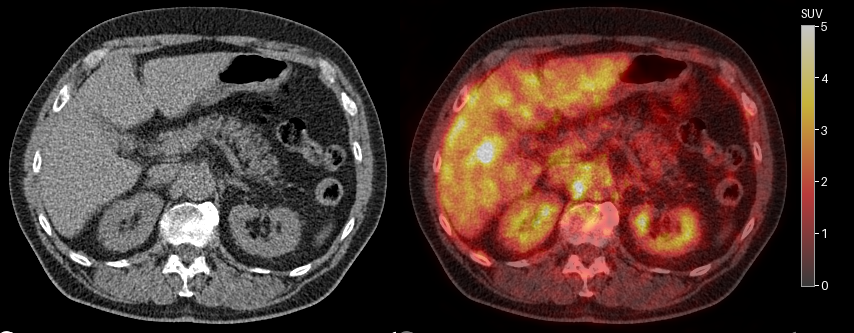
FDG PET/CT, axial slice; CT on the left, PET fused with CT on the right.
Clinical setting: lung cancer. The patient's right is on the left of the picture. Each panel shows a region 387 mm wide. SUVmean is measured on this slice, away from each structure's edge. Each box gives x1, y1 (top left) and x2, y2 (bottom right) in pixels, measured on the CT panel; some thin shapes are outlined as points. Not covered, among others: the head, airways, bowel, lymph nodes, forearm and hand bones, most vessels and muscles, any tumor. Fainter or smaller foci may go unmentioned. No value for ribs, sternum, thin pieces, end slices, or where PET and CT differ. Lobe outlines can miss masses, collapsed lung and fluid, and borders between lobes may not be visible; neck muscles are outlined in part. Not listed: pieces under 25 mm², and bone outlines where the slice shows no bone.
Abdominal level.
Structures:
Left adrenal gland: x1=226 y1=178 x2=246 y2=189
Right adrenal gland: x1=146 y1=180 x2=159 y2=186
Gallbladder: outline 93,115 100,115 108,120 119,136 128,143 125,146 118,145 92,122
Left kidney: x1=229 y1=204 x2=300 y2=257; SUVmean 2.7
Right kidney: x1=98 y1=192 x2=162 y2=251; SUVmean 2.8
Liver: outline 210,52 236,54 199,93 196,102 179,116 167,117 157,108 148,119 123,128 100,114 92,115 91,122 117,144 115,153 139,164 140,173 129,188 101,203 77,233 71,237 61,234 44,205 41,169 47,143 52,143 66,123 60,116 61,112 67,103 73,104 84,81 118,55 128,55 134,74 142,84 146,61; SUVmean 2.5
Pancreas: outline 207,115 224,120 234,118 241,127 248,127 274,160 279,174 272,179 280,182 269,185 247,174 249,163 240,156 237,144 223,139 220,134 215,134 214,140 206,137 189,140 180,136 166,139 170,132 183,129; SUVmean 1.4
Spleen: x1=317 y1=226 x2=331 y2=243
Stomach: x1=197 y1=52 x2=289 y2=105; SUVmean 0.8
Aorta: x1=184 y1=170 x2=214 y2=199; SUVmean 2.4
Inferior vena cava: x1=149 y1=163 x2=177 y2=182; SUVmean 2.4
Portal and splenic vein: x1=160 y1=137 x2=192 y2=153 and x1=213 y1=140 x2=243 y2=174; SUVmean 2.3
Left deep back muscles: x1=197 y1=267 x2=274 y2=306; SUVmean 0.8
Right deep back muscles: x1=98 y1=266 x2=177 y2=302; SUVmean 0.8
Vertebrae (parts of two levels): x1=161 y1=203 x2=212 y2=245 and x1=195 y1=254 x2=209 y2=273 and x1=163 y1=255 x2=177 y2=273 and outline 177,261 182,264 184,269 188,269 192,264 197,264 202,269 202,271 186,277 186,288 191,292 189,296 181,296 184,280 177,271 172,271 173,264; SUVmean 2.4
Right ribs: x1=53 y1=87 x2=68 y2=109 and x1=33 y1=150 x2=40 y2=171 and x1=40 y1=214 x2=49 y2=234 and x1=70 y1=252 x2=89 y2=265 and x1=107 y1=260 x2=126 y2=265
Left ribs: x1=343 y1=92 x2=356 y2=114 and x1=354 y1=141 x2=360 y2=159 and x1=341 y1=218 x2=353 y2=237 and x1=290 y1=264 x2=309 y2=274 and x1=252 y1=269 x2=268 y2=273
Increased uptake in or close to the left kidney lies at x1=238 y1=217 x2=245 y2=227; peak SUV 4.7 in this picture. Increased uptake in or close to the right kidney lies at x1=142 y1=207 x2=148 y2=215; peak SUV 4.7 in this picture.
Further areas of uptake in the abdomen or pelvis: x1=70 y1=140 x2=94 y2=163 and x1=173 y1=181 x2=184 y2=197; highest among them: peak above SUV 5, the top of the scale.